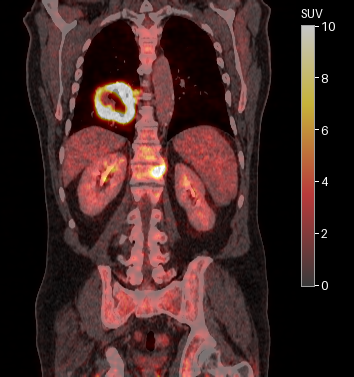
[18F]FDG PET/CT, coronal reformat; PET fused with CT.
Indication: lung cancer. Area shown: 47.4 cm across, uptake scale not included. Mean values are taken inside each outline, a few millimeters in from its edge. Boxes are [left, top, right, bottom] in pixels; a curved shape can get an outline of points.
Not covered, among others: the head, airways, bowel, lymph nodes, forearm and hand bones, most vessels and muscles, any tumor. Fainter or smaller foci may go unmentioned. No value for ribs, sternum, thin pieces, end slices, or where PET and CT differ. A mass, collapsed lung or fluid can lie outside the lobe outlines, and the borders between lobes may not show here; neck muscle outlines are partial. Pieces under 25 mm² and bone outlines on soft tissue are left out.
The plane lies in the back part of the trunk.
| Structure | Location | Uptake |
|---|---|---|
| left kidney | [175, 163, 214, 230] | mean SUV 2.9, above the liver |
| right kidney | [77, 152, 125, 215] | mean SUV 3.0, above the liver |
| liver | [62, 126, 124, 185] | mean SUV 2.1 |
| lower lobe of the left lung | [161, 41, 232, 138] | mean SUV 0.6, well below the liver |
| lower lobe of the right lung | outline 132,71 135,71 137,75 138,87 132,87 134,82 133,80 130,83 129,83 128,80 127,82 125,82 124,80 115,80 114,82 101,83 100,85 98,83 96,83 94,87 89,90 92,94 92,95 89,96 89,98 91,99 92,108 88,113 88,119 89,120 93,120 94,122 96,122 97,118 93,117 93,114 94,114 98,118 98,121 101,124 103,123 102,120 103,122 105,122 106,125 109,128 103,127 100,123 90,123 89,121 87,125 85,125 84,127 77,128 76,130 71,130 74,117 74,111 76,108 75,101 76,98 78,97 80,86 83,82 84,77 89,77 90,79 100,79 101,81 113,81 114,79 119,79 120,77 123,77 124,75 128,75 and [113, 120, 133, 140] | mean SUV 0.6, well below the liver |
| upper lobe of the left lung | [161, 17, 219, 80] | mean SUV 0.5, well below the liver |
| upper lobe of the right lung | [83, 23, 138, 80] | mean SUV 0.5, well below the liver |
| spleen | [173, 126, 237, 205] | mean SUV 2.3, similar to the liver |
| aorta | [153, 56, 173, 121] | mean SUV 1.6, below the liver |
| left paraspinal muscles | [151, 0, 167, 10] | mean SUV 0.8 |
| right paraspinal muscles | [122, 0, 140, 12] | mean SUV 0.7 |
| right gluteus maximus | [55, 306, 86, 367] | mean SUV 0.5 |
| left gluteus medius | [206, 266, 250, 355] | mean SUV 0.6 |
| right gluteus medius | [77, 270, 100, 327] | mean SUV 0.7 |
| left gluteus minimus | outline 210,317 232,351 233,357 228,357 216,342 209,325 | mean SUV 0.7 |
| left psoas muscle | [163, 191, 178, 239] | mean SUV 0.8 |
| right psoas muscle | [118, 188, 128, 217] | mean SUV 0.8 |
| left pelvic bone | [179, 255, 216, 376] | mean SUV 2.0 |
| right pelvic bone | [96, 264, 117, 327] and [104, 347, 122, 376] | mean SUV 2.4 |
| sacrum | [112, 281, 184, 323] | mean SUV 2.6 |
| left femur | [198, 347, 252, 376] | mean SUV 0.6 |
| left scapula | outline 228,8 233,9 232,33 241,76 245,84 245,102 241,112 238,110 241,83 239,73 236,70 233,39 228,24 215,10 | mean SUV 1.1 |
| right scapula | outline 42,0 56,0 56,8 62,20 68,24 75,21 75,25 64,36 60,51 60,119 56,117 56,109 60,91 59,49 62,34 43,5 | mean SUV 0.8 |
| vertebrae (parts of 16 levels) | [139, 0, 151, 12] and [149, 6, 170, 20] and [122, 9, 142, 22] and [138, 26, 156, 42] and [139, 43, 155, 57] and [139, 56, 153, 70] and [143, 71, 148, 72] and [143, 107, 148, 108] and [136, 111, 155, 125] and [134, 128, 158, 142] and [131, 144, 163, 162] and [129, 165, 163, 183] and [131, 186, 163, 203] and [128, 208, 139, 224] and [151, 210, 160, 222] and [120, 227, 142, 250] and [148, 227, 165, 247] and [118, 248, 141, 269] and [149, 248, 167, 265] and [118, 266, 141, 282] and [152, 266, 175, 282] | mean SUV 2.6 away from the foci |
| right ribs | [101, 13, 118, 23] and [132, 26, 136, 35] and [83, 39, 89, 52] and [76, 56, 82, 67] and [75, 69, 81, 80] and [71, 83, 78, 93] and [70, 99, 74, 110] and [66, 118, 70, 134] and [59, 146, 63, 162] and [59, 188, 63, 200] and [69, 219, 73, 226] | - |
| left ribs | [175, 9, 190, 16] and [201, 24, 211, 35] and [157, 26, 161, 33] and [214, 43, 220, 52] and [216, 58, 222, 67] and [222, 73, 228, 83] and [225, 92, 229, 106] and [229, 116, 235, 132] and [239, 152, 243, 166] and [238, 195, 243, 205] | - |
On PET there is increased uptake at [181, 174, 190, 187], [191, 188, 197, 196] and [198, 212, 201, 215], in or next to the left kidney (highest among them: SUV up to 5.3 here). Increased uptake in or close to the right kidney lies at [85, 186, 89, 188], [101, 159, 123, 181] and [112, 184, 114, 187]; highest among them: SUV up to 7.5 here.
An area of increased uptake lies in the right lung field, in or next to the lower lobe of the right lung, covering [92, 81, 142, 125]; peak above the display maximum of SUV 10. A focus of increased uptake lies at the edge of the spine, at [134, 158, 166, 179]; peak above the display maximum of SUV 10. Focal uptake in the spine, at [137, 146, 156, 160]: SUV up to 6.2 here. There is a focus of increased uptake in the spine (SUV up to 4.6 here), at [135, 165, 140, 168].